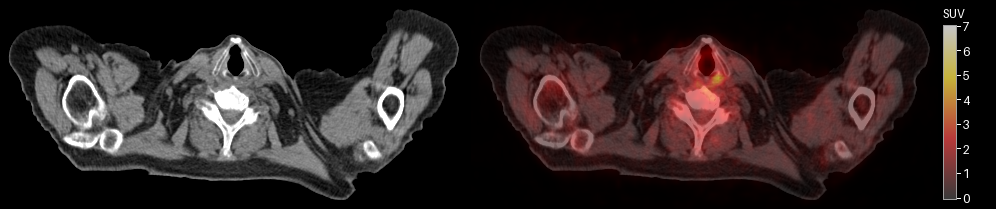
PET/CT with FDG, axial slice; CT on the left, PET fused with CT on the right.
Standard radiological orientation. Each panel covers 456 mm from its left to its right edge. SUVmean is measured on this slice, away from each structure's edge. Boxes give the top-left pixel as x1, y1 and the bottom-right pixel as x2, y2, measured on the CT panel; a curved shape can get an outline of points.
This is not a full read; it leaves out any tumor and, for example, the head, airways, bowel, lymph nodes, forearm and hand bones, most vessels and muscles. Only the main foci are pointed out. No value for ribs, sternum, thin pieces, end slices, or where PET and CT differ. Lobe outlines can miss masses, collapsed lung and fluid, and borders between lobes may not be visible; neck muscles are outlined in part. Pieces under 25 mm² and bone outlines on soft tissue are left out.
Lower neck.
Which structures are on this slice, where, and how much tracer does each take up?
Outlined structures:
Left deep back muscles (part): x1=234 y1=128 x2=262 y2=154; SUVmean 1.3
Right deep back muscles (part): x1=192 y1=123 x2=218 y2=151; SUVmean 1.0
Right clavicle: x1=100 y1=130 x2=123 y2=151; SUVmean 1.2
Left humerus: x1=377 y1=87 x2=403 y2=130; SUVmean 0.9
Right humerus: x1=62 y1=75 x2=105 y2=130; SUVmean 1.0
Left scapula: x1=364 y1=141 x2=379 y2=158
Right scapula: x1=65 y1=130 x2=99 y2=148; SUVmean 0.6
Cervical vertebrae (parts of two levels): x1=215 y1=87 x2=245 y2=104 and outline 215,96 227,105 246,98 246,110 266,108 254,121 232,134 228,155 221,152 223,131 195,102 206,101 214,105 227,125 234,125 246,110 221,107; SUVmean 2.4
A focus of increased uptake lies in the lower neck, left of the midline, in front of the spine, at x1=241 y1=74 x2=252 y2=85; peak SUV 4.6 in this picture.